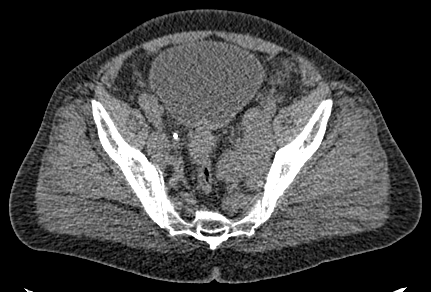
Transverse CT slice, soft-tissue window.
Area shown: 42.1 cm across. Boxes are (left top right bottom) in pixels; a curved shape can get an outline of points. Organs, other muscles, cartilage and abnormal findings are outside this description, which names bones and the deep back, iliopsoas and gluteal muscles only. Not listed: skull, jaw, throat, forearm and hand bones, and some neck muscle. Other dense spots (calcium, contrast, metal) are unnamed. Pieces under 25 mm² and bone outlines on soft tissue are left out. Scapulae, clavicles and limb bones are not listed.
Pelvis.
Left hip bone at outline 327,99 331,100 331,112 319,147 277,197 270,216 261,221 261,205 275,154 306,127 318,106. Right hip bone: outline 92,100 101,103 117,133 154,169 159,182 160,221 155,222 149,216 122,168 103,147 92,113. Sacrum: outline 161,191 174,213 185,223 193,222 197,212 211,212 237,223 248,217 258,203 260,222 253,233 234,234 211,248 203,239 191,234 169,233 161,205. The left gluteus maximus is at (256 183 386 248). Right gluteus maximus: (39 183 166 250). Left gluteus medius at (300 112 383 196). The right gluteus medius is at (43 111 132 199). Left gluteus minimus at outline 340,104 352,107 352,117 332,148 310,165 308,160 327,133 334,107. Right gluteus minimus: outline 79,104 89,107 96,134 118,166 118,174 108,170 94,153 77,111. The left iliopsoas is at (270 84 329 143). Right iliopsoas: (96 89 147 146).